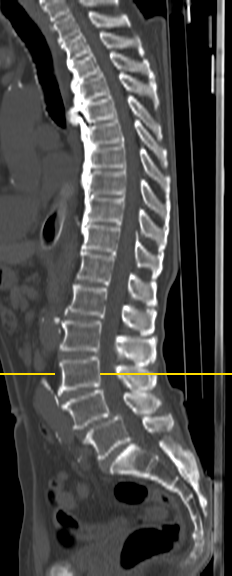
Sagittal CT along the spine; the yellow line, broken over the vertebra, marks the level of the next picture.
The slice is at L3.
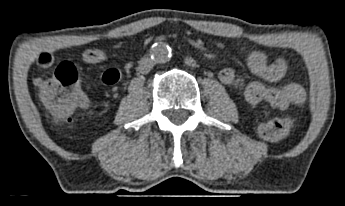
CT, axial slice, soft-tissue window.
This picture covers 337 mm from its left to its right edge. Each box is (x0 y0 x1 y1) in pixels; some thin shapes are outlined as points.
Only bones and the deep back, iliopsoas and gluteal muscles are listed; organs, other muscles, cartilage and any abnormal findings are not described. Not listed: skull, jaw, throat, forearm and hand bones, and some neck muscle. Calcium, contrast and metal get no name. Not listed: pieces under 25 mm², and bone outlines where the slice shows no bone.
L3 vertebra: outline 172,69 187,72 196,80 199,107 206,116 230,126 223,128 198,121 193,128 183,130 179,137 179,164 174,159 172,132 160,128 156,119 143,122 137,128 125,127 151,113 155,76. Left deep back muscles: (185 131 253 178). Right deep back muscles: (101 131 171 178). The left psoas is at (203 79 236 121). The right psoas is at (117 79 145 121).